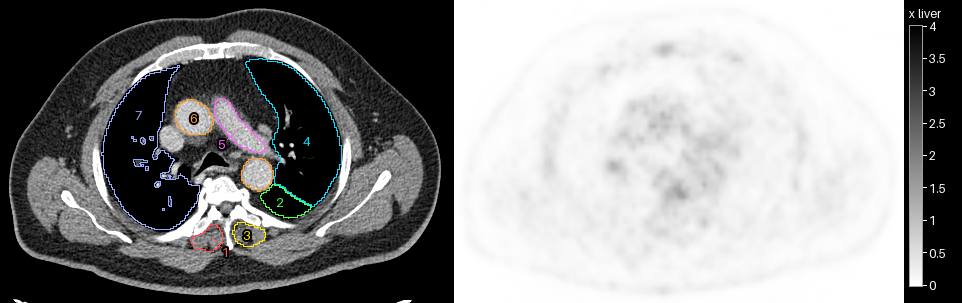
FDG PET/CT, axial slice; left: CT; right: PET, darker meaning more uptake.
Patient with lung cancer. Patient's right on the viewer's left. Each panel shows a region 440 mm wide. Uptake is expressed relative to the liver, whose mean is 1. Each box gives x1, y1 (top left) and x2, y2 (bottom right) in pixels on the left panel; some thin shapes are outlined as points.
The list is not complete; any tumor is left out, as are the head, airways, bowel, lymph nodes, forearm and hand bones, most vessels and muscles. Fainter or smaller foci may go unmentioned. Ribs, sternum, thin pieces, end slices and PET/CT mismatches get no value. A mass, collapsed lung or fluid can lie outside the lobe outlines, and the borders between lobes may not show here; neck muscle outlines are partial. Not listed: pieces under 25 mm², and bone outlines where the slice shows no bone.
Thoracic level.
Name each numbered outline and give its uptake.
1: right deep back muscles, mean uptake 0.3 times the liver's
2: left lower lobe, mean uptake 0.2 times the liver's
3: left deep back muscles, mean uptake 0.2 times the liver's
4: left upper lobe, mean uptake 0.2 times the liver's
5: pulmonary artery, mean uptake 0.6 times the liver's
6: aorta, mean uptake 0.6 times the liver's
7: right upper lobe, mean uptake 0.2 times the liver's
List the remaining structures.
Left scapula: outline 384,171 388,171 390,177 380,189 374,191 351,214 329,225 321,235 316,234 324,225 341,219 359,205
Right scapula: outline 63,191 69,192 75,202 89,212 101,227 109,231 120,232 130,241 99,228 82,209 68,205 61,196
Sternum: x1=200 y1=43 x2=227 y2=58
Vertebrae (parts of two levels): x1=206 y1=178 x2=241 y2=203 and x1=231 y1=205 x2=243 y2=214 and x1=195 y1=207 x2=219 y2=233 and x1=223 y1=213 x2=241 y2=248 and x1=243 y1=215 x2=259 y2=224; mean uptake 1.1 times the liver's
Right ribs: x1=131 y1=64 x2=158 y2=86 and outline 95,150 99,156 103,186 111,207 101,195 95,180 and outline 200,196 206,200 207,208 193,225 191,233 169,240 160,238 178,229 197,212
Left ribs: x1=270 y1=51 x2=319 y2=91 and outline 346,139 350,147 348,148 350,150 350,163 348,164 347,177 341,191 332,201 337,194 338,184 340,183 343,148 and outline 244,190 247,192 248,202 252,207 288,226 263,224 258,215 249,211 242,204